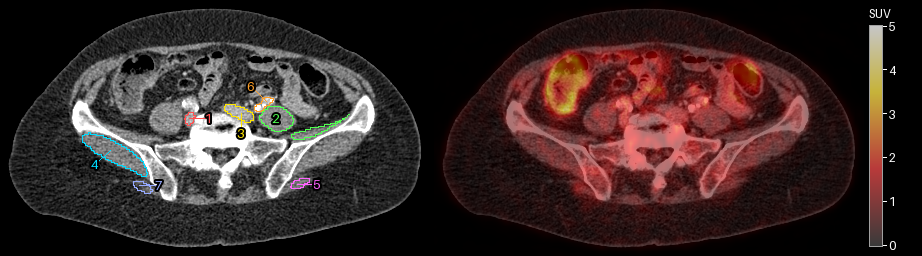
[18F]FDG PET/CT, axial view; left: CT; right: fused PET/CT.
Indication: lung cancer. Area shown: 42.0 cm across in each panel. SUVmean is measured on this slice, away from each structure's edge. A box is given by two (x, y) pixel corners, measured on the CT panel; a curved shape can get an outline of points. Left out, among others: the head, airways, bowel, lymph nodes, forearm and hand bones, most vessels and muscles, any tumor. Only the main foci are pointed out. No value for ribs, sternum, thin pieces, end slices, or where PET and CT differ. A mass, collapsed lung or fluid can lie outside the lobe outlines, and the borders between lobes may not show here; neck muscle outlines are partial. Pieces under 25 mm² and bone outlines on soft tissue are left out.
The slice passes through the pelvis.
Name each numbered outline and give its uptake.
1: right iliac vein
2: left psoas and iliacus, mean SUV 1.1
3: left iliac vein, mean SUV 1.4
4: right gluteus medius, mean SUV 0.9
5: left gluteus maximus
6: left iliac artery
7: right gluteus maximus
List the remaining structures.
Right iliac artery: (182, 97)-(195, 110)
Left paraspinal muscles: (230, 174)-(260, 203); mean SUV 0.6
Right paraspinal muscles: (181, 174)-(217, 205); mean SUV 0.6
Left gluteus medius: (298, 131)-(363, 173); mean SUV 0.8
Right psoas muscle: (150, 103)-(181, 131); mean SUV 1.1
Right iliacus muscle: (107, 124)-(153, 142)
Left iliac bone: outline (364, 94) (374, 107) (374, 119) (369, 128) (366, 131) (341, 131) (316, 140) (301, 155) (277, 196) (268, 196) (265, 178) (291, 144) (312, 140) (340, 126) (355, 111); mean SUV 1.1
Right iliac bone: outline (77, 100) (86, 101) (90, 114) (102, 126) (152, 149) (177, 183) (177, 194) (172, 200) (162, 197) (151, 182) (141, 155) (129, 145) (98, 131) (77, 130) (73, 123) (73, 107); mean SUV 1.1
Sacrum: outline (239, 124) (256, 137) (286, 140) (286, 146) (281, 151) (271, 151) (261, 162) (239, 163) (229, 174) (227, 187) (219, 182) (222, 177) (220, 170) (184, 165) (173, 157) (159, 157) (154, 151) (156, 144) (189, 140) (191, 132) (198, 127) (221, 132) (230, 131); mean SUV 1.4